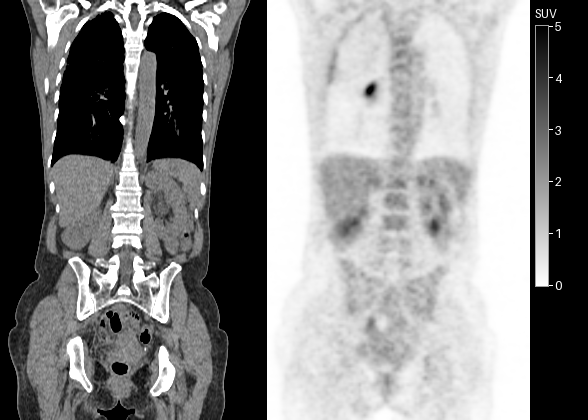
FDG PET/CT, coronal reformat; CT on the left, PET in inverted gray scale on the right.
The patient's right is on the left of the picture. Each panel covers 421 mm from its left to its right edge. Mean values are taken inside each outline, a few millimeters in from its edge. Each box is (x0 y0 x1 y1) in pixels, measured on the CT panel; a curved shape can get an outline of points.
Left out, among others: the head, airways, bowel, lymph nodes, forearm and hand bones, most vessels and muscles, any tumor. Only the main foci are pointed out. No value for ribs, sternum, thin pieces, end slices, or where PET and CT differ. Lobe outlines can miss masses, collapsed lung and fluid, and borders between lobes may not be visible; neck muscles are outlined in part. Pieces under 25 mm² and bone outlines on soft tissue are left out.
The plane lies in the back part of the trunk.
[{"structure": "right adrenal gland", "location": "(109 174 112 185)"}, {"structure": "left kidney", "location": "(146 171 185 239)", "uptake": "SUVmean 2.1"}, {"structure": "right kidney", "location": "(61 214 97 248)", "uptake": "SUVmean 2.3"}, {"structure": "liver", "location": "(52 156 112 226)", "uptake": "SUVmean 1.8"}, {"structure": "left lower lobe", "location": "(146 67 202 170)", "uptake": "SUVmean 0.5"}, {"structure": "right lower lobe", "location": "(51 69 124 164)", "uptake": "SUVmean 0.5 outside the focus"}, {"structure": "left upper lobe", "location": "(144 13 200 70)", "uptake": "SUVmean 0.4"}, {"structure": "right upper lobe", "location": "(62 13 123 85)", "uptake": "SUVmean 0.7"}, {"structure": "spleen", "location": "(153 157 199 203)", "uptake": "SUVmean 1.7"}, {"structure": "aorta", "location": "(134 52 156 160)", "uptake": "SUVmean 1.4"}, {"structure": "left gluteus maximus", "location": "(181 306 210 419)", "uptake": "SUVmean 0.5"}, {"structure": "right gluteus maximus", "location": "(26 296 62 419)", "uptake": "SUVmean 0.6"}, {"structure": "left gluteus medius", "location": "(169 276 187 331)", "uptake": "SUVmean 0.6"}, {"structure": "right gluteus medius", "location": "(56 264 76 321)", "uptake": "SUVmean 0.6"}, {"structure": "left psoas", "location": "(143 201 159 256)", "uptake": "SUVmean 0.8"}, {"structure": "right psoas", "location": "(89 201 111 256)", "uptake": "SUVmean 0.9"}, {"structure": "left ilium", "location": "(153 262 180 321)", "uptake": "SUVmean 1.5"}, {"structure": "left hip bone", "location": "(150 345 174 395)", "uptake": "SUVmean 0.9"}, {"structure": "right ilium", "location": "(69 257 93 320)", "uptake": "SUVmean 1.5"}, {"structure": "right hip bone", "location": "(67 336 91 391)", "uptake": "SUVmean 0.9"}, {"structure": "sacrum", "location": "(89 268 158 314)", "uptake": "SUVmean 1.4"}, {"structure": "left clavicle", "location": "(185 0 206 10)"}, {"structure": "right clavicle", "location": "(78 0 89 8)"}, {"structure": "left humerus", "location": "(214 0 225 16)"}, {"structure": "right humerus", "location": "(39 0 60 16)", "uptake": "SUVmean 0.5"}, {"structure": "left scapula", "location": "(191 7 219 50)", "uptake": "SUVmean 0.8"}, {"structure": "right scapula", "location": "(46 4 77 48) and (45 77 47 91)", "uptake": "SUVmean 0.9"}, {"structure": "vertebrae (parts of 16 levels)", "location": "(124 0 144 5) and (112 0 130 14) and (137 2 156 14) and (123 15 144 33) and (124 34 142 48) and (125 49 141 61) and (126 62 138 76) and (127 77 134 89) and (128 92 131 95) and (120 118 124 125) and (126 142 131 151) and (121 154 134 170) and (117 172 139 188) and (111 191 142 211) and (112 214 142 231) and (112 236 141 246) and (95 255 117 269) and (134 257 154 271)", "uptake": "SUVmean 1.9"}, {"structure": "right ribs", "location": "(99 2 112 10) and (115 15 122 21) and (75 19 86 31) and (122 28 124 36) and (65 43 69 51) and (59 58 63 68) and (57 75 59 83) and (54 92 58 102) and (54 111 58 121) and (52 131 55 140) and (47 156 51 166) and (50 182 53 192) and (56 204 58 211)"}, {"structure": "left ribs", "location": "outline 158,4 164,4 165,6 171,7 180,13 189,27 175,14 167,12 166,10 157,10 and (145 17 151 23) and (143 30 145 38) and (195 37 200 48) and (201 56 204 66) and (203 73 206 83) and (203 94 206 104) and (203 111 206 121) and (201 131 204 141) and (203 156 205 168) and (201 184 204 194) and (195 208 196 216)"}]
There is a focus of increased uptake at the edge of the right lower lobe (peak above SUV 5, the top of the scale), at (97 82 108 96).